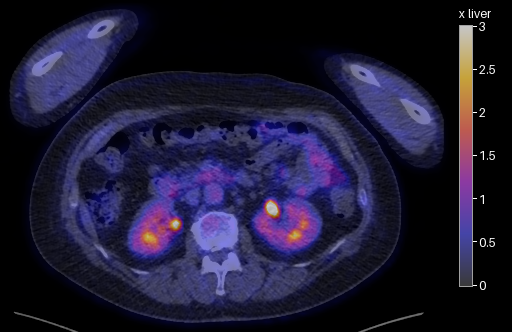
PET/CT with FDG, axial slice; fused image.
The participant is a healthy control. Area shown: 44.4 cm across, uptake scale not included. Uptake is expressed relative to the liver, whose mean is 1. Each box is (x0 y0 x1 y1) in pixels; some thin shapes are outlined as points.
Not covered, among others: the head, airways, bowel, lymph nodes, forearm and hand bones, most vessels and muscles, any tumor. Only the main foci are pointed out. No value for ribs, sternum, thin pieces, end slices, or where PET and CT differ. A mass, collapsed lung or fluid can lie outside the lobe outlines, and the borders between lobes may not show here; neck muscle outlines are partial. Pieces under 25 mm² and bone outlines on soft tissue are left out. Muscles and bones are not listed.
The slice passes through the abdomen.
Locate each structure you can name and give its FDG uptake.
The left kidney is at (256 200 323 251), mean uptake 1.2 times the liver's. Right kidney (126 198 172 254): mean uptake 1.3 times the liver's. Liver at (79 201 97 240). Pancreas, (173 167 204 188), mean uptake 0.6 times the liver's. The aorta is at (204 184 223 205), mean uptake 0.8 times the liver's. The inferior vena cava is at (184 189 198 205).
Increased uptake in or close to the left kidney lies at (265 201 278 216) and (290 231 299 238); highest among them: peak above 3 times the liver's mean, the top of the scale. On PET there is increased uptake at (143 232 155 241) and (170 219 180 229), in or next to the right kidney (brightest of these: peak above 3 times the liver's mean, the top of the scale).